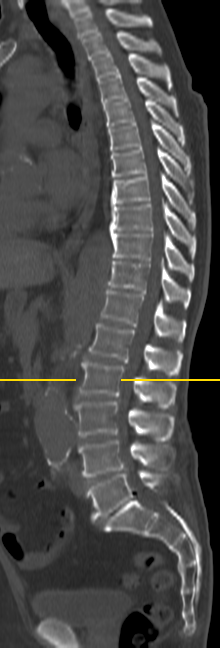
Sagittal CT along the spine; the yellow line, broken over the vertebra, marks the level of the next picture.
The line runs through the body of L2.
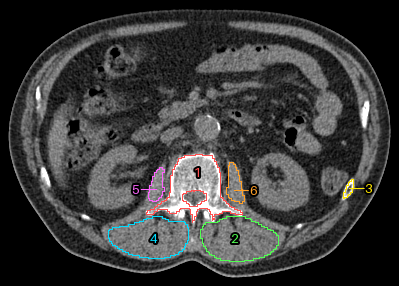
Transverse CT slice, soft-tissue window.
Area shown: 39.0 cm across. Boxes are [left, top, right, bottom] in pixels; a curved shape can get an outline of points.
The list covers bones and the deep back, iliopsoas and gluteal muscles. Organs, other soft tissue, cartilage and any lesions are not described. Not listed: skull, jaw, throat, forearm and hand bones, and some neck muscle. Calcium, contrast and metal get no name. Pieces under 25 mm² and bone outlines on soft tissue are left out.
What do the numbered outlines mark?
1: L2 vertebra
2: left deep back muscles
3: left 11th rib
4: right deep back muscles
5: right psoas
6: left psoas
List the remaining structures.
Left 10th rib: [362, 102, 368, 124]
Right 11th rib: [42, 167, 48, 184]